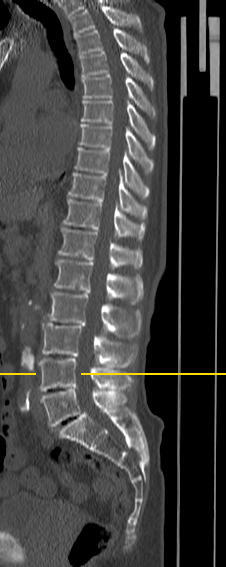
Sagittal CT along the spine; the yellow line, broken over the vertebra, marks the level of the next picture.
The line crosses the L4 vertebral body.
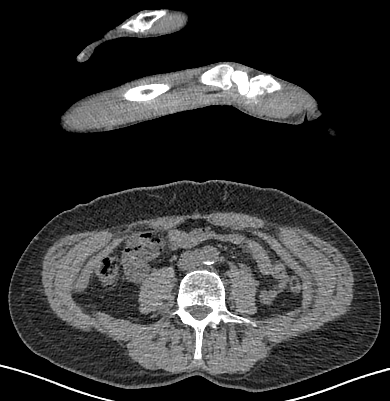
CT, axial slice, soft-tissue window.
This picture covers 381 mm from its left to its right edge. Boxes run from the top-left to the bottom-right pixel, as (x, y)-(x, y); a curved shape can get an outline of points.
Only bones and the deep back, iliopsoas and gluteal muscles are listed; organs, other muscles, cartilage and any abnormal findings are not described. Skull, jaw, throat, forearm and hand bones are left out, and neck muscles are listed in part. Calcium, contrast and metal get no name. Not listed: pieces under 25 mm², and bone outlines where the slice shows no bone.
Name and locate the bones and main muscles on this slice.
| Structure | Location |
|---|---|
| L4 vertebra | outline (195, 271) (214, 272) (223, 286) (226, 310) (249, 320) (219, 319) (215, 322) (210, 319) (201, 332) (200, 358) (195, 358) (195, 328) (185, 324) (176, 313) (181, 308) (179, 285) (185, 275) |
| left deep back muscles | (205, 326)-(264, 371) |
| right deep back muscles | (130, 325)-(192, 370) |
| left psoas | (228, 268)-(255, 313) |
| right psoas | (138, 268)-(175, 311) |